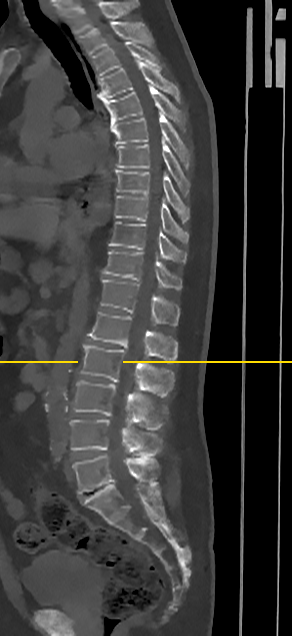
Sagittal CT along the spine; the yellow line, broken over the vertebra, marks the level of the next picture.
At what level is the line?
Level: L2.
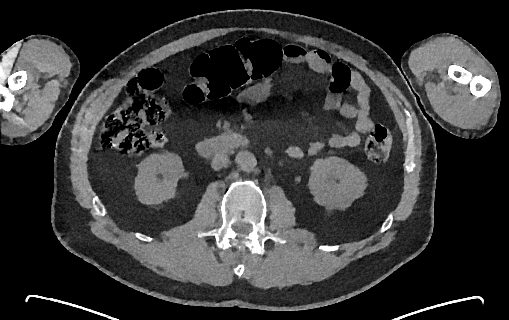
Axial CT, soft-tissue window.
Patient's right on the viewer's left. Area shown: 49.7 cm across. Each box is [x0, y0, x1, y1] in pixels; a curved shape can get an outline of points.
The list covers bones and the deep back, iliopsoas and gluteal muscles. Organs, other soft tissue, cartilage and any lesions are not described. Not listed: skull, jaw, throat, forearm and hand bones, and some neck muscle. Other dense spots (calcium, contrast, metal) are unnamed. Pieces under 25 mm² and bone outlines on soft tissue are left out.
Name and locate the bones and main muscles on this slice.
Part of L1: [247, 242, 255, 252] and [235, 266, 241, 275]. L2: outline 235,182 252,182 261,191 266,208 263,227 284,242 267,239 263,252 258,252 255,240 245,238 252,232 253,225 244,219 235,219 229,225 235,236 222,241 221,246 214,235 199,238 198,233 218,230 222,226 222,197. Left rib 10: [406, 162, 414, 170]. The left rib 11 is at [381, 214, 391, 230]. Left rib 12: [320, 246, 337, 250]. The right rib 11 is at [92, 194, 103, 214]. Right rib 12 at [135, 232, 151, 241]. The left paraspinal muscles are at [251, 242, 330, 285]. Right paraspinal muscles at [146, 240, 234, 284]. Left psoas muscle: [268, 186, 293, 228]. Right psoas muscle: [195, 186, 216, 227].